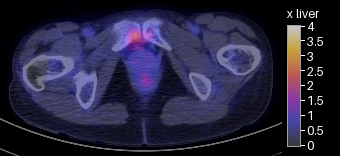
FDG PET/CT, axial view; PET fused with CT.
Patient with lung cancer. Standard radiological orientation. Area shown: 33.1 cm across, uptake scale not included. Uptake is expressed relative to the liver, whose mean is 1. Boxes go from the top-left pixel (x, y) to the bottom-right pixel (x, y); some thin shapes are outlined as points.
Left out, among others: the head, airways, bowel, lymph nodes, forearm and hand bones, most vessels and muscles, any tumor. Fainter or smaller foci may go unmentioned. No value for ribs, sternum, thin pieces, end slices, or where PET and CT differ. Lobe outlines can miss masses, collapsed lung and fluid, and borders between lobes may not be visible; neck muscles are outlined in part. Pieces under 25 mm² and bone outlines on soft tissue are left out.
Pelvic level.
Right femoral artery at (82, 28) to (88, 35). Left gluteus maximus, (163, 85) to (238, 125), mean uptake 0.3 times the liver's. The right gluteus maximus is at (34, 93) to (126, 124), mean uptake 0.3 times the liver's. Left iliopsoas, (204, 31) to (224, 47), mean uptake 0.2 times the liver's. The right iliopsoas is at (56, 34) to (80, 50), mean uptake 0.4 times the liver's. Left pubic bone, (142, 19) to (170, 50), mean uptake 1.0 times the liver's. Left ischium, (189, 72) to (210, 99), mean uptake 0.4 times the liver's. Right pubic bone at (112, 20) to (139, 51). Right ischium, (76, 73) to (96, 108), mean uptake 0.5 times the liver's. Left femur (217, 44) to (259, 75): mean uptake 0.4 times the liver's. Right femur (23, 55) to (73, 90): mean uptake 0.3 times the liver's.
A focus of increased uptake lies over the right pubic body, at (132, 33) to (137, 40); peak uptake 2.2 times the liver's mean.